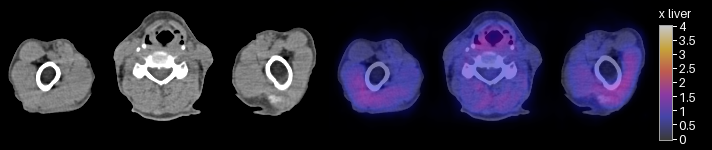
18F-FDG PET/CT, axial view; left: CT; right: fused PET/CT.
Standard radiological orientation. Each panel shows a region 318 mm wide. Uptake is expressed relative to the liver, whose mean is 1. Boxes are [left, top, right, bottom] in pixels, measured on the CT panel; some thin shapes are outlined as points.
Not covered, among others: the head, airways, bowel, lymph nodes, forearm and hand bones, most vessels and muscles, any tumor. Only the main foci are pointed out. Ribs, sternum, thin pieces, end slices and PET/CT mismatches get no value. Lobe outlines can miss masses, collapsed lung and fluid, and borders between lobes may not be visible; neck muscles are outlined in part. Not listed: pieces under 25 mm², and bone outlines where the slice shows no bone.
Middle of the neck.
Structures:
Left humerus: [266, 55, 292, 90]; mean uptake 0.5 times the liver's
Right humerus: [36, 62, 59, 90]; mean uptake 0.5 times the liver's
Cervical vertebra: [133, 55, 187, 83]
A focus of increased uptake lies in the left arm or shoulder, at [272, 57, 303, 101]; peak uptake 1.7 times the liver's mean. Focal uptake in the middle of the neck, near the midline, in front of the spine, at [146, 35, 163, 49]: peak uptake 1.6 times the liver's mean. A focus of increased uptake lies in the right arm or shoulder, at [27, 77, 51, 102]; peak uptake 1.6 times the liver's mean. Focal uptake in the middle of the neck, left of the midline, in front of the spine, at [167, 38, 180, 45]: peak uptake 1.4 times the liver's mean.